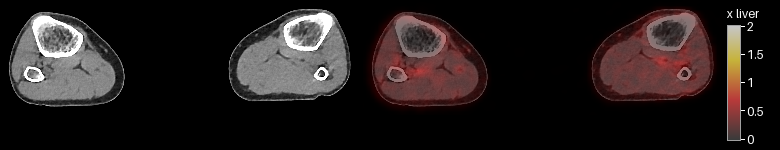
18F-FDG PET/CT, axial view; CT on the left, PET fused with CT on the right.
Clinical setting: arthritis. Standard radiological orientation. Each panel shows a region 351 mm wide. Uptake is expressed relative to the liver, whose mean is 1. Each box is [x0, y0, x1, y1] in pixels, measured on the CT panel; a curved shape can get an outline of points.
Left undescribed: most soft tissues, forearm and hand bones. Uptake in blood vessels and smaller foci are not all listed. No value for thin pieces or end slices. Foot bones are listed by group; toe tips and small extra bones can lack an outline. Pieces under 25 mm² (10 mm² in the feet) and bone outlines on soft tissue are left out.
Lower legs.
Anatomy and uptake:
- Left fibula: [315, 67, 328, 79]
- Right fibula: [24, 67, 43, 81]
- Left tibia: [284, 13, 332, 50]; mean uptake 0.1 times the liver's
- Right tibia: [32, 14, 82, 56]; mean uptake 0.1 times the liver's